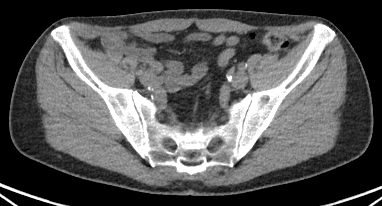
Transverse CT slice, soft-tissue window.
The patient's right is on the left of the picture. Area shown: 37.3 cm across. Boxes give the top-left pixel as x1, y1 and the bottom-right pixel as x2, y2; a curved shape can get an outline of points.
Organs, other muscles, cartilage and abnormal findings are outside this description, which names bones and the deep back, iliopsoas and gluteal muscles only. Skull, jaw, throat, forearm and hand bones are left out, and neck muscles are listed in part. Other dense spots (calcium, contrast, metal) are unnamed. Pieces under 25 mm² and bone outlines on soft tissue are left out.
Pelvic level.
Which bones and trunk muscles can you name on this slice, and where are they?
| Structure | Location |
|---|---|
| left iliac bone | outline 318,24 333,31 332,40 310,71 284,96 248,151 238,157 241,129 251,97 276,87 297,67 313,41 |
| right iliac bone | outline 61,26 67,28 82,60 97,77 112,88 131,91 131,101 142,129 143,142 139,152 117,126 105,100 74,71 62,47 52,37 52,31 |
| sacrum | x1=133 y1=94 x2=249 y2=173 |
| left paraspinal muscles | x1=206 y1=169 x2=217 y2=178 |
| right paraspinal muscles | x1=164 y1=167 x2=176 y2=174 |
| left gluteus maximus | x1=234 y1=118 x2=336 y2=180 |
| right gluteus maximus | x1=43 y1=115 x2=152 y2=180 |
| left gluteus medius | outline 335,54 341,57 344,67 343,89 338,102 300,124 274,130 291,105 324,75 |
| right gluteus medius | outline 42,62 50,64 59,79 109,119 114,129 103,131 69,115 45,109 37,91 37,68 |
| left gluteus minimus | outline 324,55 327,56 327,63 319,77 303,93 286,102 289,93 |
| right gluteus minimus | outline 54,45 67,66 101,100 102,107 94,104 59,74 54,61 |
| left iliopsoas muscle | x1=245 y1=39 x2=309 y2=90 |
| right iliopsoas muscle | x1=78 y1=45 x2=135 y2=87 |